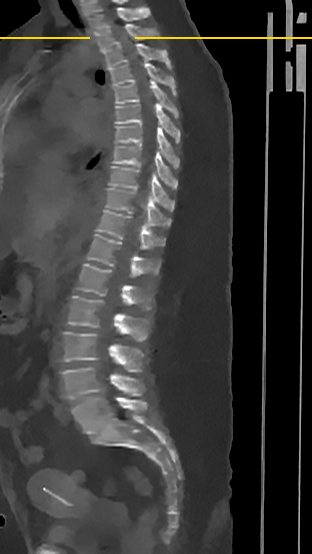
Sagittal CT along the spine; the yellow line, broken over the vertebra, marks the level of the next picture.
Level: T2.
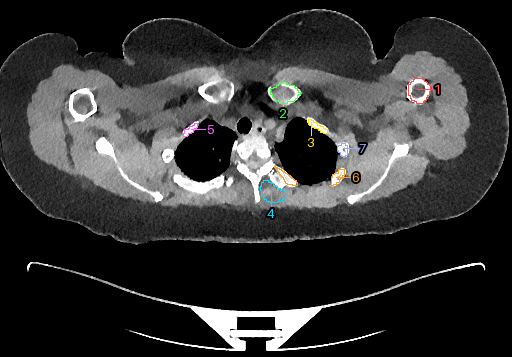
Transverse CT slice, soft-tissue window.
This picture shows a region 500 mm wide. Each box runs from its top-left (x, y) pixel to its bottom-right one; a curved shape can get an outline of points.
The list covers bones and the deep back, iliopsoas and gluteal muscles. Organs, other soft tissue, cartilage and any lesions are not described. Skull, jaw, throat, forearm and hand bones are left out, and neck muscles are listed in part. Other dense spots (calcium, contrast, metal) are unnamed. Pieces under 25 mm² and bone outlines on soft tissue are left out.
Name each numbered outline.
1: left humerus
2: left clavicle
3: left 1st rib
4: left deep back muscles
5: right 1st rib
6: left 3rd rib
7: left 2nd rib
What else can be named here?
T2 vertebra: (238, 136) to (271, 158) and (238, 168) to (266, 200)
Part of T3: (261, 164) to (283, 187) and (226, 176) to (235, 187) and (238, 165) to (246, 169)
Right 2nd rib: (163, 149) to (174, 162)
Right 3rd rib: (175, 176) to (223, 192)
Right clavicle: (199, 79) to (232, 101)
Right humerus: (69, 87) to (95, 120)
Left scapula: outline (398, 145) (407, 145) (407, 155) (396, 158) (392, 162) (386, 177) (372, 192) (350, 203) (348, 200) (350, 196) (364, 193) (381, 180) (390, 163) (394, 148)
Right scapula: outline (100, 139) (105, 139) (111, 145) (115, 161) (130, 181) (147, 191) (160, 194) (162, 198) (156, 201) (149, 193) (132, 186) (121, 175) (115, 162) (96, 150) (96, 142)
Right deep back muscles: (224, 177) to (251, 201)